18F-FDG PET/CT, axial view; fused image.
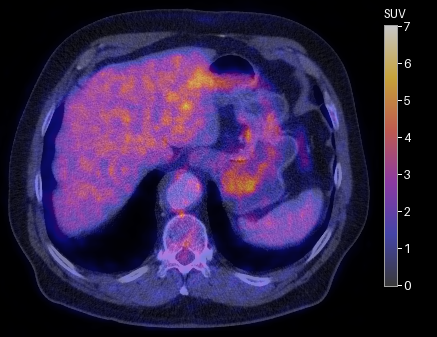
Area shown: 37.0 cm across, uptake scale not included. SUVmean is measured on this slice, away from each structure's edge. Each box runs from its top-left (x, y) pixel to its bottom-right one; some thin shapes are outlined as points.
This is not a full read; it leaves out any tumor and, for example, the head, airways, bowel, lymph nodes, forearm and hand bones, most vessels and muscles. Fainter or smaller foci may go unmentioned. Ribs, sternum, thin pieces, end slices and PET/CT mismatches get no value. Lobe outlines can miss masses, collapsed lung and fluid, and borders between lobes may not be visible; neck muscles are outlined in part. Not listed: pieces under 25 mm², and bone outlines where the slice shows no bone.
Level of the lung bases and upper abdomen.
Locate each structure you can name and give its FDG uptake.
| Structure | Location | Uptake |
|---|---|---|
| liver | (52, 47) to (219, 230) | SUVmean 3.0 |
| left lower lobe | outline (209, 184) (217, 188) (231, 232) (255, 248) (281, 250) (302, 244) (325, 223) (331, 204) (330, 215) (318, 240) (301, 257) (267, 269) (245, 269) (232, 263) (215, 243) (209, 220) | SUVmean 0.4 |
| right lower lobe | outline (60, 107) (62, 115) (50, 159) (54, 181) (50, 201) (54, 223) (66, 238) (82, 241) (104, 235) (122, 220) (146, 176) (151, 171) (159, 171) (162, 175) (154, 185) (151, 205) (153, 244) (141, 263) (130, 269) (97, 271) (81, 266) (49, 237) (41, 161) (46, 131) | SUVmean 0.3 |
| left upper lobe | (315, 87) to (322, 103) and (322, 105) to (327, 115) | - |
| spleen | (240, 188) to (322, 243) | SUVmean 2.2 |
| stomach | (208, 53) to (298, 212) | SUVmean 2.4; within 1 cm of its outline or inside it: peak SUV 5.3 in this picture |
| aorta | (166, 173) to (201, 209) | SUVmean 2.1 |
| inferior vena cava | (148, 155) to (165, 164) | - |
| left deep back muscles | (189, 273) to (254, 303) | SUVmean 1.0 |
| right deep back muscles | (115, 273) to (179, 303) | SUVmean 1.0 |
| vertebrae (parts of two levels) | (157, 215) to (210, 277) and (180, 285) to (187, 294) | SUVmean 2.3 |
| right ribs | (41, 107) to (53, 135) and (35, 175) to (42, 201) and (49, 247) to (85, 278) and (157, 251) to (162, 259) and (120, 266) to (147, 281) | - |
| left ribs | (328, 105) to (338, 129) and (335, 164) to (341, 187) and (306, 230) to (330, 261) and (207, 250) to (212, 259) and (235, 273) to (268, 284) | - |